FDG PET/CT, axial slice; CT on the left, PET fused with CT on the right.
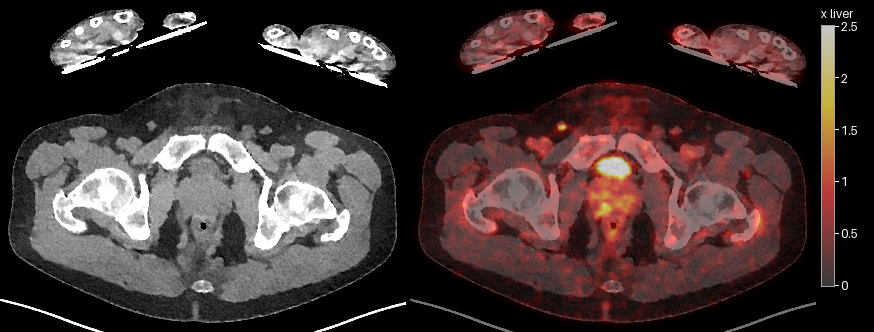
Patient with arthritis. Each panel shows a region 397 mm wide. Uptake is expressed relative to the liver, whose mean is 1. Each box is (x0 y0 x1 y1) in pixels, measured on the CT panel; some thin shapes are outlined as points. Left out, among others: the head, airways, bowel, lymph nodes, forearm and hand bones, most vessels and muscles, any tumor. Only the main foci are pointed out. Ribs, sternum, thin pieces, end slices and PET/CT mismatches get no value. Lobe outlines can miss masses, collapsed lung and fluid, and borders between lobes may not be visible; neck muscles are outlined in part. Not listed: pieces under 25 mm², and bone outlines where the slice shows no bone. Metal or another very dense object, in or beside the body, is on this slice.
The slice passes through the pelvis.
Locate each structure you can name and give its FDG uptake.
The bladder is at (191 158 219 173), peak above the display maximum of 2.5 x liver. Left femoral artery: (285 146 293 157). Right femoral artery at (117 138 126 146). Left femoral vein at (271 144 284 158). Right femoral vein at (127 138 140 149). Left gluteus maximus (222 238 364 300): about 0.3 x liver. Right gluteus maximus (36 226 178 294): about 0.3 x liver. The left iliopsoas muscle is at (298 156 327 186), about 0.4 x liver. The right iliopsoas muscle is at (84 146 115 163), about 0.2 x liver. The left acetabulum and ischium are at (254 178 296 250), about 0.4 x liver. The left pubis is at (208 132 260 173), about 0.7 x liver. Right acetabulum and ischium (114 172 148 240): about 0.4 x liver. Right pubis, (154 134 204 170), about 0.7 x liver. Coccyx or lowest sacrum at (194 280 210 291). Left femur, (274 180 350 240), about 0.2 x liver. Right femur (53 168 135 231): about 0.2 x liver.